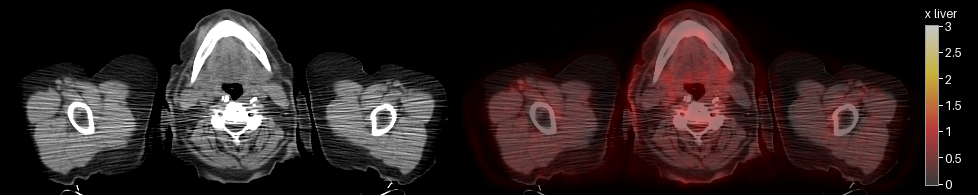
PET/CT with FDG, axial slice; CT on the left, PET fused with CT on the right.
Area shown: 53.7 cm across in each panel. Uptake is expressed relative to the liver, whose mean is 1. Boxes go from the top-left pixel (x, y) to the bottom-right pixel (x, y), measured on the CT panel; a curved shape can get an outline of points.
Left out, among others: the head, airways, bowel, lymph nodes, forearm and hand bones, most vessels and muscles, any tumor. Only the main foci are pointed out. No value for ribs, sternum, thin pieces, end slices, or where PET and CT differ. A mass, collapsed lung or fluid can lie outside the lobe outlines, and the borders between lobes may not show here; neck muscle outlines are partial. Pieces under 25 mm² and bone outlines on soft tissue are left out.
Level of the middle cervical spine.
| Structure | Location | Uptake |
|---|---|---|
| left humerus | (371, 103) to (396, 135) | mean uptake 0.2 times the liver's |
| right humerus | (67, 101) to (93, 133) | mean uptake 0.2 times the liver's |
| cervical vertebra | (212, 103) to (263, 144) | mean uptake 0.5 times the liver's |